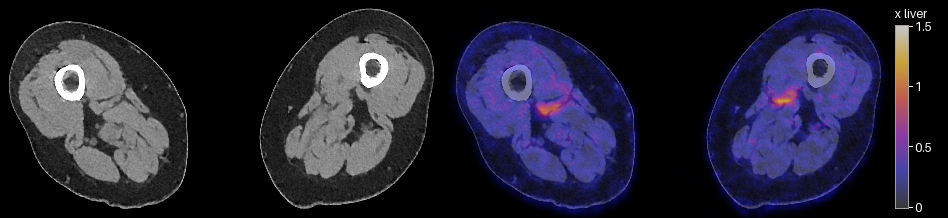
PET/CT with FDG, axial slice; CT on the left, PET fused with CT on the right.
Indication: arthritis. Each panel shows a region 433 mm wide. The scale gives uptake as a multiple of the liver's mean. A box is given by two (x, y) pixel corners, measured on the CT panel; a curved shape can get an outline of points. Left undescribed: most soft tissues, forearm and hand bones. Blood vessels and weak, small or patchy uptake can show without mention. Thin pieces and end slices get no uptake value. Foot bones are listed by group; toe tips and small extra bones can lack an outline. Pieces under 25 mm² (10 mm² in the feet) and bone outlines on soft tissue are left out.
The slice passes through the thighs.
Outlined structures:
Left femur: (359, 51)-(389, 87); mean uptake 0.1 times the liver's
Right femur: (54, 63)-(85, 99); mean uptake 0.1 times the liver's